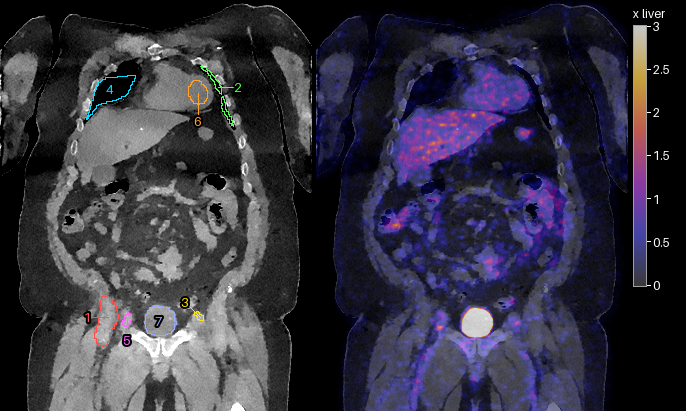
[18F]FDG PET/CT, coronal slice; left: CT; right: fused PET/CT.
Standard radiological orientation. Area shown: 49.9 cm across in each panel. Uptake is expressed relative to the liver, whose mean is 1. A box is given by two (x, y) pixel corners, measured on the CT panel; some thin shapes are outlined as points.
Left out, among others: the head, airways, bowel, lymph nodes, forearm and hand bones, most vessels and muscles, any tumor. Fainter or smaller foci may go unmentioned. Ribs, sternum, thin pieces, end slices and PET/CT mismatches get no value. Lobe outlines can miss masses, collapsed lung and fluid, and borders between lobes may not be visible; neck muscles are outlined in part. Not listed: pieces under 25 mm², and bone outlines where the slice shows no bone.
The plane lies in the front part of the trunk.
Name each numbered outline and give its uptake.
1: right iliopsoas, mean uptake 0.2 times the liver's
2: left upper lobe
3: left external iliac or femoral artery
4: right middle lobe, mean uptake 0.2 times the liver's
5: right external iliac or femoral vein, mean uptake 0.7 times the liver's
6: left ventricle, mean uptake 0.7 times the liver's
7: urinary bladder, peak above 3 times the liver's mean, the top of the scale
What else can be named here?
Gallbladder: (91, 164)-(114, 184); mean uptake 0.5 times the liver's
Liver: (77, 107)-(188, 183); mean uptake on this slice 1.0 times the whole liver's mean
Right upper lobe: (105, 61)-(137, 76)
Myocardium: (179, 74)-(213, 109); mean uptake 0.8 times the liver's
Right ventricle: (143, 62)-(187, 110); mean uptake 0.7 times the liver's
Right external iliac or femoral artery: (122, 307)-(128, 314)
Left external iliac or femoral vein: (190, 315)-(199, 329)
Left iliopsoas: (204, 285)-(228, 356); mean uptake 0.2 times the liver's
Left pubic bone: (161, 330)-(190, 356); mean uptake 0.5 times the liver's
Right pubic bone: (133, 331)-(158, 356); mean uptake 0.6 times the liver's
Left femur: (230, 401)-(244, 410)
Sternum: (149, 44)-(162, 59)
Right ribs: (91, 80)-(98, 89) and (77, 119)-(82, 130) and (70, 141)-(76, 153)
Left ribs: (216, 75)-(223, 83) and (225, 95)-(229, 106) and (237, 136)-(245, 148) and (241, 164)-(246, 174)